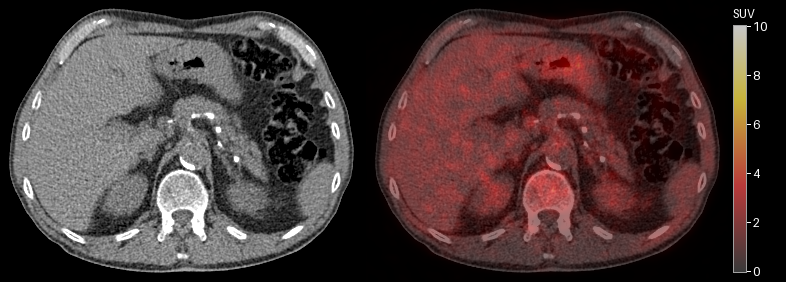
PET/CT with FDG, axial view; CT on the left, PET fused with CT on the right.
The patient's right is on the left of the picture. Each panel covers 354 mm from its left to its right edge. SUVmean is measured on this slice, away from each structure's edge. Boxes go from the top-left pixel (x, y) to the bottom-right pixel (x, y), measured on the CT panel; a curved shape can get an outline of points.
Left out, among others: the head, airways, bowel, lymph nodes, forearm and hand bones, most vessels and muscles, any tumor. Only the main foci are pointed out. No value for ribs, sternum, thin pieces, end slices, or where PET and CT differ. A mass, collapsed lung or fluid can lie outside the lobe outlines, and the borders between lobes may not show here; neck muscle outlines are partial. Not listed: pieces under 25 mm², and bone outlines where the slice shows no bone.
Abdominal level.
Outlined structures:
Left adrenal gland: (215, 148) to (231, 172)
Right adrenal gland: (135, 150) to (156, 164)
Left kidney: (227, 184) to (267, 212)
Right kidney: (101, 173) to (146, 215); SUVmean 2.1
Liver: (27, 35) to (180, 231); SUVmean 1.9
Pancreas: outline (192, 95) (202, 96) (225, 108) (228, 123) (234, 131) (248, 136) (248, 140) (257, 145) (265, 167) (263, 177) (249, 169) (234, 142) (223, 137) (223, 125) (215, 120) (217, 115) (213, 111) (191, 112) (180, 117) (172, 114) (172, 107) (178, 99); SUVmean 1.5
Spleen: (298, 162) to (333, 214); SUVmean 1.5
Stomach: (149, 42) to (240, 100); SUVmean 2.5; within 1 cm of its outline or inside it: peak SUV 4.3 in this picture
Aorta: (180, 142) to (208, 164); SUVmean 1.6
Inferior vena cava: (140, 132) to (165, 152); SUVmean 1.7
Portal and splenic vein: (107, 124) to (139, 140)
Left deep back muscles: (192, 229) to (270, 261); SUVmean 0.8
Right deep back muscles: (100, 232) to (176, 261); SUVmean 0.8
Vertebra: (157, 170) to (206, 240); SUVmean 2.7
Right ribs: (32, 92) to (40, 107) and (23, 124) to (29, 138) and (24, 178) to (31, 197) and (61, 229) to (83, 241) and (115, 230) to (137, 240)
Left ribs: (324, 92) to (334, 106) and (332, 122) to (339, 137) and (332, 173) to (339, 191) and (283, 225) to (302, 237) and (227, 227) to (245, 238)